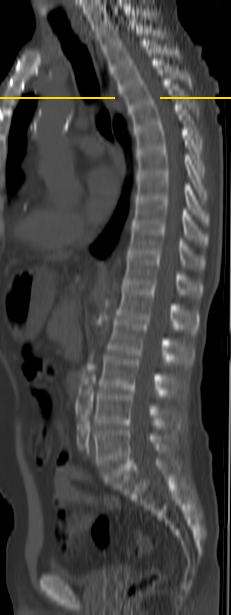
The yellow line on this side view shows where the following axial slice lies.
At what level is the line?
The line runs through the body of T5.
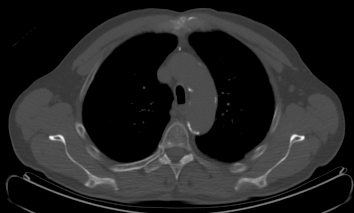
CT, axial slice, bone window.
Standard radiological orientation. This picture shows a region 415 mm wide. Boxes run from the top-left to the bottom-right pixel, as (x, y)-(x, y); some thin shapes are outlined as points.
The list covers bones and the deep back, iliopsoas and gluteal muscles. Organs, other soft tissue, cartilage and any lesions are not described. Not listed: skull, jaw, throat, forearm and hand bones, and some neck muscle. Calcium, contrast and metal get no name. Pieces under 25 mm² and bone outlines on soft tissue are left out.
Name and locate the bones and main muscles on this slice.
T5 vertebra: (163, 122)-(189, 149) and (166, 156)-(192, 177). The part of T6 is at (145, 154)-(169, 172) and (180, 155)-(190, 161). The left 3rd rib is at (271, 107)-(279, 132). Left 4th rib: (252, 145)-(265, 159). Left 5th rib at (230, 163)-(244, 172). Right 3rd rib: (80, 67)-(96, 96). Right 4th rib: (76, 124)-(84, 137). Right 5th rib: (87, 147)-(99, 159). Right 6th rib at outline (160, 145) (162, 148) (160, 154) (145, 166) (123, 171) (112, 169) (122, 164) (143, 160) (153, 155). The sternum is at (170, 17)-(191, 33). Left scapula: outline (294, 133) (303, 135) (304, 138) (291, 145) (286, 157) (269, 172) (264, 186) (243, 182) (235, 187) (239, 178) (257, 177) (280, 160) (288, 149) (290, 136). Right scapula: outline (56, 134) (64, 137) (66, 149) (75, 161) (97, 176) (113, 178) (117, 187) (109, 183) (86, 185) (86, 172) (69, 158) (62, 142) (49, 138) (50, 135). Left deep back muscles at (181, 165)-(207, 186). Right deep back muscles at (147, 166)-(172, 186).